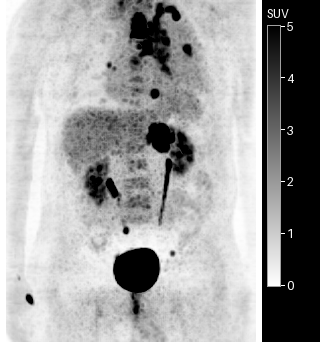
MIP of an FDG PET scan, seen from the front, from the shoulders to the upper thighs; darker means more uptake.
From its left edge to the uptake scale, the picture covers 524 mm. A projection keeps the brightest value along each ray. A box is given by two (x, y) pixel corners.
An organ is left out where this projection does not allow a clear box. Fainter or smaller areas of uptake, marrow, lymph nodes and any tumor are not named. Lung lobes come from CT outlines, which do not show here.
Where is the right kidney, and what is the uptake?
At (79, 155)-(122, 210); peak above the display maximum of SUV 5.
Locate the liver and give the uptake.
At (63, 103)-(164, 174); around SUV 2.5 as projected.
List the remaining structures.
Left kidney: (152, 124)-(198, 180); peak above the display maximum of SUV 5
Bladder: (114, 248)-(159, 296); peak above the display maximum of SUV 5
Spleen: (153, 86)-(206, 125); around SUV 2.0 as projected
Focal uptake in or next to an elbow, forearm or hand, at (25, 293)-(33, 305): peak above the display maximum of SUV 5. An area of increased uptake lies at the levels from the lower neck down to the chest, covering (127, 0)-(181, 76); peak above the display maximum of SUV 5. A focus of increased uptake lies in the chest, left of the midline, at (148, 88)-(165, 99); peak above the display maximum of SUV 5. Focal uptake in the chest, left of the midline, at (178, 43)-(195, 59): peak above the display maximum of SUV 5. There is a focus of increased uptake over the right paraspinal muscles (peak above the display maximum of SUV 5), at (109, 0)-(126, 21). A focus of increased uptake lies in the right lung field, in or next to the lower lobe of the right lung, at (106, 61)-(112, 69); SUV up to 4.9 here.
Further areas of uptake project over the abdomen or pelvis at (144, 122)-(170, 153), (112, 251)-(127, 279), (162, 173)-(169, 207), (132, 299)-(139, 315), (122, 226)-(129, 234) and (130, 292)-(137, 300); highest among them: peak above the display maximum of SUV 5.